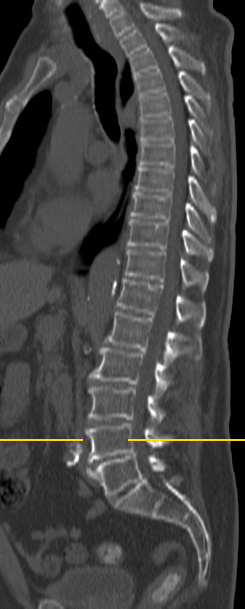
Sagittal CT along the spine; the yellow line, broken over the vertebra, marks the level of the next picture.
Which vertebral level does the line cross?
Level: L4.
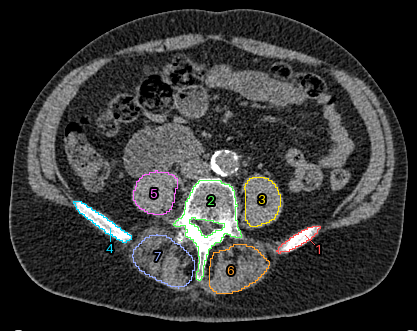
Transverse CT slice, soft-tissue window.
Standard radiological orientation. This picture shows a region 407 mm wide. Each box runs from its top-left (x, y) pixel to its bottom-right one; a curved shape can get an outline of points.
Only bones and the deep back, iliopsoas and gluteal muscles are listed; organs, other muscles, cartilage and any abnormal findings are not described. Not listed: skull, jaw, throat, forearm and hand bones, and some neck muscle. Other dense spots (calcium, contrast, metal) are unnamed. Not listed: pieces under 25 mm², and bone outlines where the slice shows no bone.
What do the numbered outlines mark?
1: left ilium
2: L4 vertebra
3: left psoas
4: right ilium
5: right psoas
6: left deep back muscles
7: right deep back muscles
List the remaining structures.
Part of L5: (176, 234) to (180, 242)